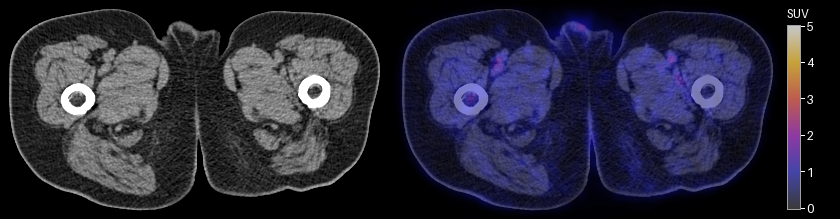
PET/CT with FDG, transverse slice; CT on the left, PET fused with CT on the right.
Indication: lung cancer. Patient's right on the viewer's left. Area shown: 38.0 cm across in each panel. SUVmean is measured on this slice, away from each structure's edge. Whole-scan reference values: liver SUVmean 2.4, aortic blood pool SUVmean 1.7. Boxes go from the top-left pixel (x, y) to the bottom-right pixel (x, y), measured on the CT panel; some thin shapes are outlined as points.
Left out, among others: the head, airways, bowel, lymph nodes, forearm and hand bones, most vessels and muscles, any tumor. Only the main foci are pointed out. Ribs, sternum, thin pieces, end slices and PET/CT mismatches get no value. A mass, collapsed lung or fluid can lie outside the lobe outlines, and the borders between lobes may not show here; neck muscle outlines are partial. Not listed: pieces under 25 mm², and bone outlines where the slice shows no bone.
Level of the upper thighs, below the pelvic bones.
Anatomy and uptake:
Left gluteus maximus: (278, 130) to (321, 171); SUVmean about 0.5
Right gluteus maximus: (65, 132) to (149, 186); SUVmean about 0.5
Left femur: (299, 74) to (330, 107); SUVmean about 0.6
Right femur: (61, 83) to (94, 114); SUVmean about 1.0